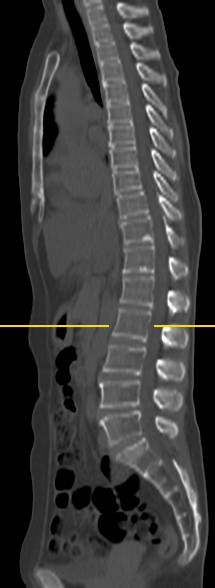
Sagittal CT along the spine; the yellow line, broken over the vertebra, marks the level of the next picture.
The slice is at L2.
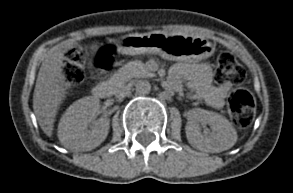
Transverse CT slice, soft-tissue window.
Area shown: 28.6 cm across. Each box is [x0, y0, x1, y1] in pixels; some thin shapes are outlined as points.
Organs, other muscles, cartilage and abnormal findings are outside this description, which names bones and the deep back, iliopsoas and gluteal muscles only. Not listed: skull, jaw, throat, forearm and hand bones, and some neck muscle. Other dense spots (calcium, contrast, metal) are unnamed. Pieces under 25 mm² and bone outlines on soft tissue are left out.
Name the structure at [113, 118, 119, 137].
Right psoas.
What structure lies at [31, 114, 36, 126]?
Right 11th rib.
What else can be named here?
Right 12th rib: [54, 146, 65, 151]
Right deep back muscles: [79, 154, 142, 176]
L2 vertebra: [109, 97, 180, 164]
Left psoas: [169, 107, 179, 137]
Left deep back muscles: [151, 151, 215, 176]